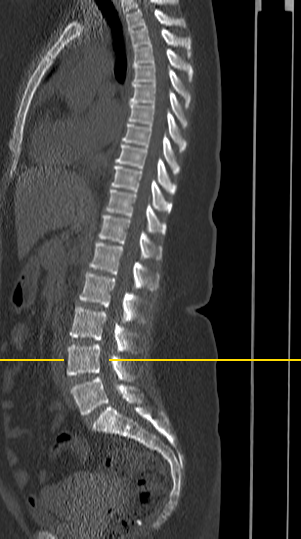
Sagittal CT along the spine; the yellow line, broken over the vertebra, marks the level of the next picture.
The line crosses the L4 vertebral body.
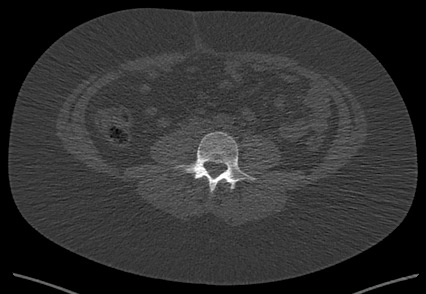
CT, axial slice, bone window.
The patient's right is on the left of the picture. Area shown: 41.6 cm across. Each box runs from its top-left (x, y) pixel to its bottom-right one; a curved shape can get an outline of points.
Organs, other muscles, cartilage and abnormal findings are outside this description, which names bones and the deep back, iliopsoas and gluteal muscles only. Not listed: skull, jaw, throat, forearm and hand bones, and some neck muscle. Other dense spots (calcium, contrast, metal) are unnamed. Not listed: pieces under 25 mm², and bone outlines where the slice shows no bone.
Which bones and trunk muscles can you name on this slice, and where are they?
On this slice:
- L4: outline (215, 131) (227, 134) (236, 142) (237, 167) (254, 179) (238, 179) (231, 189) (231, 183) (223, 178) (211, 193) (207, 176) (195, 178) (194, 172) (175, 166) (196, 162) (201, 139)
- Left paraspinal muscles: (217, 182) to (282, 224)
- Right paraspinal muscles: (140, 176) to (207, 218)
- Left psoas muscle: (241, 133) to (277, 170)
- Right psoas muscle: (152, 128) to (194, 162)